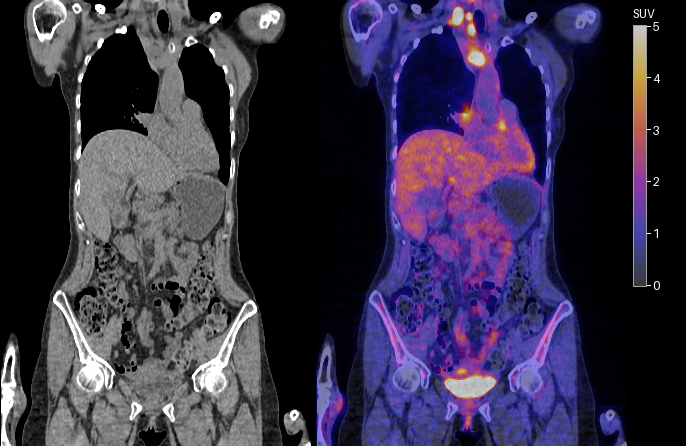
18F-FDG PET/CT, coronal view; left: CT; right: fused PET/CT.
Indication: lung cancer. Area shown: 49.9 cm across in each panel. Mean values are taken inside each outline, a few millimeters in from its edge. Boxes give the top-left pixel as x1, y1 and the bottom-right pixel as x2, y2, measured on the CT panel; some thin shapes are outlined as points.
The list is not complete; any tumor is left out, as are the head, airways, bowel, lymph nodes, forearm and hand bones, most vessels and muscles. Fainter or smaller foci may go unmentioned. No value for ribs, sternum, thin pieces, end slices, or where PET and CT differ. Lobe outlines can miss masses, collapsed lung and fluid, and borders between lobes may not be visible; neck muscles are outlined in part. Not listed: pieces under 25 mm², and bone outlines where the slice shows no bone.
The plane lies in the front part of the trunk.
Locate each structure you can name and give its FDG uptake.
On this slice:
- Bladder: x1=129 y1=371 x2=180 y2=396; peak above the display maximum of SUV 5
- Gallbladder: x1=101 y1=189 x2=120 y2=209; mean SUV 1.3
- Liver: x1=80 y1=129 x2=184 y2=239; mean SUV 2.6
- Lower lobe of the right lung: x1=80 y1=118 x2=126 y2=147; mean SUV 0.6
- Middle lobe of the right lung: x1=80 y1=99 x2=152 y2=134; mean SUV 0.6
- Upper lobe of the left lung: x1=178 y1=45 x2=229 y2=181; mean SUV 0.4
- Upper lobe of the right lung: x1=80 y1=28 x2=157 y2=110; mean SUV 0.6
- Pancreas: x1=133 y1=199 x2=156 y2=216 and x1=160 y1=204 x2=177 y2=218; mean SUV 1.8
- Stomach with its contents: x1=172 y1=174 x2=223 y2=239; mean SUV 0.7
- Heart muscle: x1=186 y1=131 x2=219 y2=170; mean SUV 2.2
- Right atrium: x1=143 y1=111 x2=168 y2=141; mean SUV 2.0
- Left ventricle: x1=196 y1=141 x2=215 y2=166; mean SUV 2.1
- Right ventricle: x1=161 y1=107 x2=203 y2=168; mean SUV 2.1
- Aorta: x1=158 y1=66 x2=182 y2=119 and x1=154 y1=230 x2=165 y2=263; mean SUV 1.6
- Right common iliac artery: x1=147 y1=260 x2=158 y2=278
- Left external iliac vein: x1=191 y1=349 x2=195 y2=359
- Right external iliac vein: x1=112 y1=339 x2=115 y2=344
- Pulmonary artery: x1=183 y1=99 x2=196 y2=108
- Left gluteus medius: x1=241 y1=320 x2=258 y2=374; mean SUV 1.0
- Right gluteus medius: x1=47 y1=319 x2=61 y2=376; mean SUV 0.8
- Left gluteus minimus: x1=232 y1=326 x2=246 y2=379; mean SUV 1.0
- Right gluteus minimus: x1=60 y1=313 x2=73 y2=366; mean SUV 0.9
- Left iliopsoas muscle: x1=193 y1=330 x2=228 y2=363 and x1=218 y1=388 x2=235 y2=413; mean SUV 1.1
- Right iliopsoas muscle: x1=82 y1=319 x2=119 y2=357 and x1=73 y1=394 x2=87 y2=411; mean SUV 1.3
- Left iliac bone and acetabulum: outline 249,300 253,302 256,310 238,326 234,335 234,342 229,350 227,363 213,370 205,385 199,391 195,391 192,383 193,373 197,367 206,364 218,355 232,324 235,323 243,305; mean SUV 1.5
- Left ischiopubic ramus: x1=162 y1=403 x2=173 y2=421
- Right iliac bone and acetabulum: outline 57,290 64,292 65,301 88,348 98,358 104,360 114,371 114,381 109,389 105,385 105,380 96,370 85,366 80,361 79,349 68,320 58,305 53,303 53,296; mean SUV 1.4
- Right ischiopubic ramus: x1=129 y1=401 x2=140 y2=419
- Left clavicle: x1=210 y1=11 x2=219 y2=23 and x1=169 y1=43 x2=173 y2=51
- Right clavicle: x1=95 y1=4 x2=104 y2=14
- Left femur: x1=205 y1=371 x2=225 y2=393; mean SUV 0.8
- Right femur: x1=76 y1=365 x2=103 y2=393; mean SUV 0.7
- Left humerus: x1=260 y1=9 x2=278 y2=27
- Right humerus: x1=32 y1=0 x2=65 y2=40; mean SUV 0.9
- Right scapula: x1=73 y1=4 x2=80 y2=12
- Right ribs: x1=116 y1=28 x2=126 y2=33 and x1=97 y1=39 x2=102 y2=48 and x1=85 y1=56 x2=90 y2=65 and x1=79 y1=75 x2=82 y2=81 and x1=77 y1=96 x2=79 y2=108 and x1=77 y1=120 x2=79 y2=134 and x1=77 y1=146 x2=81 y2=158 and x1=75 y1=180 x2=79 y2=194 and x1=76 y1=214 x2=83 y2=228
- Left ribs: x1=185 y1=37 x2=196 y2=46 and x1=209 y1=49 x2=213 y2=57 and x1=222 y1=66 x2=226 y2=74 and x1=229 y1=84 x2=231 y2=96 and x1=230 y1=109 x2=232 y2=121 and x1=230 y1=133 x2=234 y2=147 and x1=230 y1=159 x2=234 y2=177
There is a focus of increased uptake in the chest, near the midline (peak above the display maximum of SUV 5), at x1=151 y1=47 x2=168 y2=65. There is a focus of increased uptake in the lower neck or upper chest, right of the midline (peak above the display maximum of SUV 5), at x1=132 y1=7 x2=147 y2=25. Focal uptake in the chest, near the midline, at x1=151 y1=22 x2=159 y2=36: peak above the display maximum of SUV 5. A focus of increased uptake lies in the lower neck or upper chest, near the midline, at x1=149 y1=13 x2=156 y2=20; peak above the display maximum of SUV 5.